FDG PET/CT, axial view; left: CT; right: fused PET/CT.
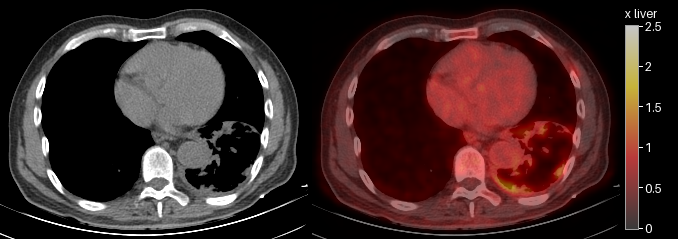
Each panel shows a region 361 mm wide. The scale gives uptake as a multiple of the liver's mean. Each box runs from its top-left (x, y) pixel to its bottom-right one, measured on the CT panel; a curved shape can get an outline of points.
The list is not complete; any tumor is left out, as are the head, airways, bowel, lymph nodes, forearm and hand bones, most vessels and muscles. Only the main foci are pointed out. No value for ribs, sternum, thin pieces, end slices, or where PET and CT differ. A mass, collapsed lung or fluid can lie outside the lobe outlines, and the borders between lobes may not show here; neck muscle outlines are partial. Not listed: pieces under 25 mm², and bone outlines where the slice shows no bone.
Thoracic level.
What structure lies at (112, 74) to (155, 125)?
Right atrium, about 0.8 x liver.
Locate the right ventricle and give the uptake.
At (130, 42) to (191, 83); about 0.7 x liver.
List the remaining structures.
Right paraspinal muscles: (116, 200) to (155, 217); about 0.4 x liver
Lower lobe of the right lung: (42, 90) to (153, 201); about 0.3 x liver
Left paraspinal muscles: (164, 199) to (200, 217); about 0.4 x liver
Aorta: (177, 141) to (207, 167); about 0.8 x liver
Left ventricle: (161, 60) to (216, 116); about 0.8 x liver
Vertebrae (parts of two levels): (140, 148) to (188, 204) and (157, 202) to (161, 214); about 0.9 x liver
Sternum: (133, 27) to (166, 40)
Upper lobe of the left lung: outline (194, 31) (207, 31) (233, 45) (246, 58) (261, 86) (264, 109) (262, 123) (244, 116) (216, 116) (225, 101) (227, 72) (216, 54) (201, 43) (179, 38) (180, 35); about 0.2 x liver
Left atrium: (158, 103) to (190, 129); about 0.8 x liver
Left ribs: (220, 32) to (239, 47) and (258, 72) to (267, 88) and (265, 101) to (272, 118) and (261, 129) to (267, 147) and (251, 158) to (261, 180) and (206, 195) to (235, 204)
Middle lobe of the right lung: (43, 39) to (146, 101); about 0.2 x liver
Heart muscle: outline (196, 51) (212, 54) (220, 63) (225, 77) (225, 90) (219, 107) (211, 116) (201, 121) (191, 118) (210, 104) (217, 84) (212, 68) (204, 60) (192, 61) (178, 81) (163, 86) (163, 81) (178, 62); about 0.6 x liver
Right ribs: (36, 79) to (44, 98) and (34, 108) to (40, 125) and (42, 138) to (48, 155) and (47, 171) to (62, 193) and (80, 201) to (104, 209)
A focus of increased uptake lies in the chest, left of the midline, at (189, 183) to (202, 190); up to 1.6 x liver.